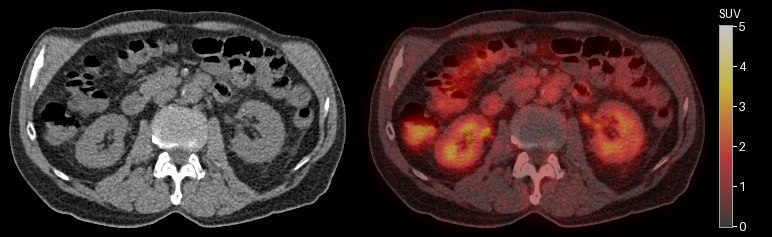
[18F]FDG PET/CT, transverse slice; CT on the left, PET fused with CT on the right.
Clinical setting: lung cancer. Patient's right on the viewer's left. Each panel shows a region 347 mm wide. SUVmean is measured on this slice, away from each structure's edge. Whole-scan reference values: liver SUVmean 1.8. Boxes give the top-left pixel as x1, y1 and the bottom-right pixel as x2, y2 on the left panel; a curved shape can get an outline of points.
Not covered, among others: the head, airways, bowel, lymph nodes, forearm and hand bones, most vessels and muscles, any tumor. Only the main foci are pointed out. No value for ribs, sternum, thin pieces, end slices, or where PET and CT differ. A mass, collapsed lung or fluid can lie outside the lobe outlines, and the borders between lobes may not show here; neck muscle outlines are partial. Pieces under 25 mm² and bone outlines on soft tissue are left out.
The slice passes through the abdomen.
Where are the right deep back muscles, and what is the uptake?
At x1=101 y1=169 x2=169 y2=210; SUVmean about 0.5.
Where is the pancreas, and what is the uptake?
At x1=139 y1=72 x2=169 y2=96; SUVmean about 1.1, below the liver.
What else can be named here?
Right ribs: x1=31 y1=69 x2=35 y2=84 and x1=27 y1=122 x2=35 y2=139 and x1=54 y1=169 x2=67 y2=179
Vertebrae (parts of two levels): x1=153 y1=137 x2=158 y2=142 and x1=153 y1=152 x2=169 y2=176 and x1=188 y1=154 x2=204 y2=178 and outline 165,163 172,165 178,174 184,166 190,165 193,169 193,176 185,174 183,178 178,179 178,190 181,194 178,204 171,201 171,195 176,190 176,180 170,174 161,176
Right psoas: x1=133 y1=123 x2=149 y2=156; SUVmean about 0.8
Aorta: x1=181 y1=83 x2=201 y2=102; SUVmean about 1.6, similar to the liver
Right kidney: x1=76 y1=114 x2=127 y2=167; SUVmean about 2.2, above the liver
Left rib: x1=295 y1=157 x2=309 y2=168
Left kidney: x1=231 y1=100 x2=283 y2=162; SUVmean about 2.0, similar to the liver
Left deep back muscles: x1=185 y1=169 x2=249 y2=213; SUVmean about 0.6
Inferior vena cava: x1=154 y1=88 x2=175 y2=104
Left psoas: x1=208 y1=120 x2=224 y2=157; SUVmean about 0.6